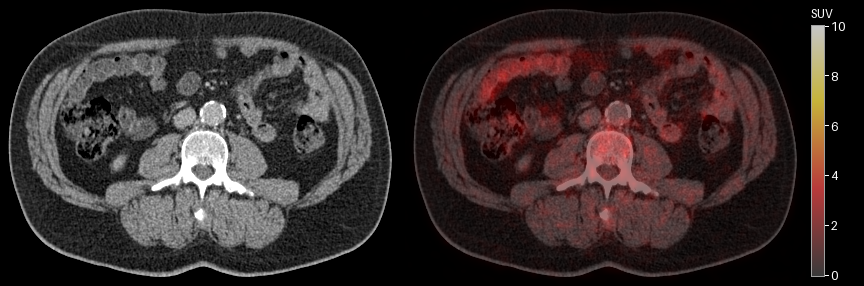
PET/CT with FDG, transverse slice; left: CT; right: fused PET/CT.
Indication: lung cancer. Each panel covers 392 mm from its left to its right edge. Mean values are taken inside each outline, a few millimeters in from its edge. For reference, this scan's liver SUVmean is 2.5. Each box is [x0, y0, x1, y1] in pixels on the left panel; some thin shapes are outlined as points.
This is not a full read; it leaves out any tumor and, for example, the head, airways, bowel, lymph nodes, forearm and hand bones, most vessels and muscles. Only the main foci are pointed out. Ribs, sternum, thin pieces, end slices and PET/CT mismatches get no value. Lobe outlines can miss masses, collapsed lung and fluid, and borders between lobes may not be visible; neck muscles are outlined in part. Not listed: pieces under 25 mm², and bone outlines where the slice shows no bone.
Abdomen.
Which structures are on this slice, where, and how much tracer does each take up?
| Structure | Location | Uptake |
|---|---|---|
| right kidney | [112, 156, 125, 170] | - |
| aorta | [200, 100, 225, 124] | SUVmean 1.1, below the liver |
| inferior vena cava | [173, 108, 195, 127] | SUVmean 1.4, below the liver |
| left deep back muscles | [209, 191, 280, 244] | SUVmean 0.9 |
| right deep back muscles | [124, 190, 195, 244] | SUVmean 0.8 |
| left psoas | [230, 136, 265, 179] | SUVmean 1.3 |
| right psoas | [140, 134, 177, 178] | SUVmean 1.1 |
| vertebrae (parts of two levels) | outline 193,132 213,132 224,139 227,149 224,172 246,191 241,194 236,189 228,191 222,181 207,184 201,197 199,185 184,181 183,177 177,183 165,184 155,191 151,189 181,171 182,144 and [194, 212, 200, 217] | SUVmean 2.4 |